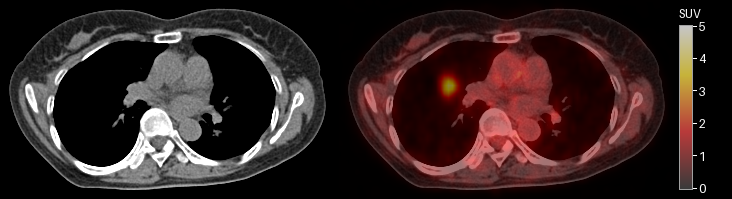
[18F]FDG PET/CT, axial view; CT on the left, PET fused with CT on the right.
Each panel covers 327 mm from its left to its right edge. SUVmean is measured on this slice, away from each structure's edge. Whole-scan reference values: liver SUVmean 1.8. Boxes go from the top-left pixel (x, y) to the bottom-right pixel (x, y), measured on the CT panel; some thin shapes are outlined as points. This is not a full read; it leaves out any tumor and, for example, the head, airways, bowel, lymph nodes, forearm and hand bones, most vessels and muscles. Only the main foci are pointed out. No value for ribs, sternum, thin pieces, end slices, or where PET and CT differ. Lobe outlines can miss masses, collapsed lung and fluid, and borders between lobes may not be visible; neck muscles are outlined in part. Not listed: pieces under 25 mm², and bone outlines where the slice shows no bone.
Chest.
[{"structure": "left lower lobe", "location": "(194, 118) to (264, 159)", "uptake": "SUVmean 0.6, well below the liver"}, {"structure": "right lower lobe", "location": "(54, 95) to (137, 165)", "uptake": "SUVmean 0.5, well below the liver"}, {"structure": "left upper lobe", "location": "(194, 37) to (274, 128)", "uptake": "SUVmean 0.4, well below the liver"}, {"structure": "right upper lobe", "location": "(57, 41) to (160, 97)", "uptake": "SUVmean 0.4, well below the liver"}, {"structure": "left atrium", "location": "(175, 98) to (187, 108)"}, {"structure": "aorta", "location": "(154, 51) to (182, 82) and (180, 118) to (202, 140)", "uptake": "SUVmean 1.4, below the liver"}, {"structure": "pulmonary artery", "location": "(180, 55) to (208, 88) and (131, 89) to (165, 100) and (215, 115) to (222, 122)", "uptake": "SUVmean 1.2, below the liver"}, {"structure": "left deep back muscles", "location": "(164, 158) to (202, 176)", "uptake": "SUVmean 0.6"}, {"structure": "right deep back muscles", "location": "(126, 158) to (156, 177)", "uptake": "SUVmean 0.8"}, {"structure": "left scapula", "location": "(271, 92) to (302, 141)"}, {"structure": "right scapula", "location": "(26, 85) to (36, 109)"}, {"structure": "sternum", "location": "(154, 32) to (180, 42)"}, {"structure": "vertebrae (parts of two levels)", "location": "(141, 110) to (172, 135) and (130, 142) to (154, 168) and (164, 142) to (172, 150) and (152, 149) to (171, 165) and (178, 154) to (186, 161)"}, {"structure": "right ribs", "location": "(81, 43) to (107, 60) and (55, 71) to (66, 83) and (47, 97) to (53, 113) and (51, 126) to (60, 150) and outline (139, 134) (142, 138) (141, 146) (128, 165) (100, 174) (87, 173) (77, 165) (77, 161) (97, 167) (119, 163) (132, 150)"}, {"structure": "left ribs", "location": "(241, 43) to (264, 60) and (272, 77) to (280, 93) and (271, 107) to (277, 130) and outline (176, 134) (195, 153) (220, 164) (205, 165) (191, 161) (175, 143) and (238, 143) to (260, 163)"}]
There is a focus of increased uptake in the right lung field (peak SUV 4.1 in this picture), at (104, 78) to (116, 94).